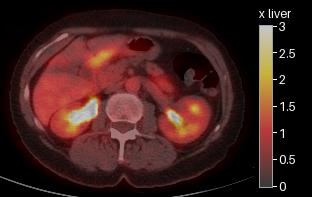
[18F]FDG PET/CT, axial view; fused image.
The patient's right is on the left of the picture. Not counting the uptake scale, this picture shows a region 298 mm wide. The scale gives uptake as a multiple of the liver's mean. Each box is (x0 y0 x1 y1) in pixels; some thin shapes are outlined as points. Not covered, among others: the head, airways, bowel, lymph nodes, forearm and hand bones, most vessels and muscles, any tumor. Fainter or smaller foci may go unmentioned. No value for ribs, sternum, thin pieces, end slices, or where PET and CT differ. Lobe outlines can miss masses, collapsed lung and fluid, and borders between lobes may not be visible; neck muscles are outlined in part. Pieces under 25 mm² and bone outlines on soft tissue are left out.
The slice passes through the abdomen.
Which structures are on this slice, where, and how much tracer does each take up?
Outlined structures:
- Gallbladder: (57 60 77 72)
- Left kidney: (158 95 209 142); mean uptake 1.2 times the liver's
- Right kidney: (50 102 90 137); mean uptake 1.5 times the liver's
- Liver: outline 113,34 121,34 126,37 126,41 121,50 110,57 94,57 84,64 75,64 66,59 57,61 56,67 59,70 74,73 88,82 88,91 81,98 55,109 49,115 47,123 41,122 32,104 32,92 50,61 78,37 83,38 85,48 88,49 87,41 91,38; here 0.9 times the whole liver's mean
- Pancreas: (98 58 140 85) and (144 63 162 74); mean uptake 0.8 times the liver's
- Stomach: (121 36 159 59); mean uptake 0.5 times the liver's
- Aorta: (125 77 139 91)
- Inferior vena cava: (107 86 115 91)
- Left deep back muscles: (126 140 172 169); mean uptake 0.3 times the liver's
- Right deep back muscles: (72 139 117 169); mean uptake 0.4 times the liver's
- Left psoas: (142 104 155 131)
- Right psoas: (93 103 104 128)
- Vertebra: (107 94 141 122) and outline 111,126 112,130 117,130 120,134 133,130 139,134 136,134 133,138 124,140 121,158 120,141 114,136 111,138; mean uptake 0.6 times the liver's
- Right ribs: (25 85 28 98) and (34 119 42 129)
Increased uptake in or close to the left kidney lies at (167 110 182 125); peak above 3 times the liver's mean, the top of the scale. On PET there is increased uptake at (68 98 97 126), in or next to the right kidney (peak above 3 times the liver's mean, the top of the scale).